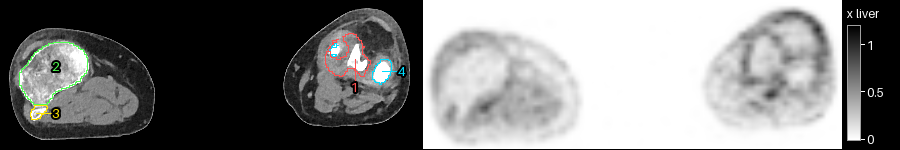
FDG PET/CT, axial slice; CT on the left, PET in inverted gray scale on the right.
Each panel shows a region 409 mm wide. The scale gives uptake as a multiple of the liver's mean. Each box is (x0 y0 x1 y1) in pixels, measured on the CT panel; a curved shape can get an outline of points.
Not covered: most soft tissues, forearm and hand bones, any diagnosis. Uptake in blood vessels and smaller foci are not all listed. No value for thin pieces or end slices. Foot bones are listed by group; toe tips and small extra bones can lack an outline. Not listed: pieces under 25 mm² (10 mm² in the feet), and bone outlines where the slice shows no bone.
Level of the knees.
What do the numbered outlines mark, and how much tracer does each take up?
1: left tibia
2: right tibia, mean uptake 0.2 times the liver's
3: right fibula
4: left femur